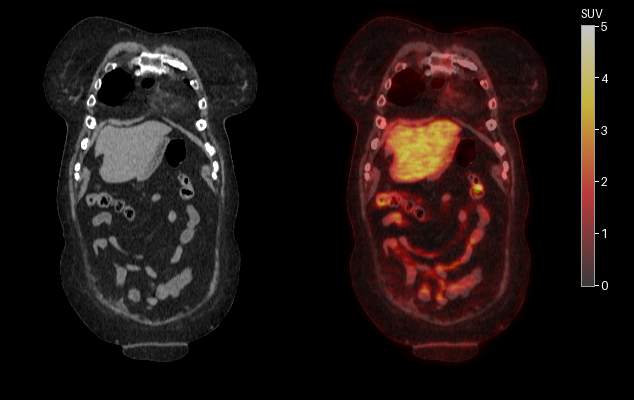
FDG PET/CT, coronal slice; CT on the left, PET fused with CT on the right.
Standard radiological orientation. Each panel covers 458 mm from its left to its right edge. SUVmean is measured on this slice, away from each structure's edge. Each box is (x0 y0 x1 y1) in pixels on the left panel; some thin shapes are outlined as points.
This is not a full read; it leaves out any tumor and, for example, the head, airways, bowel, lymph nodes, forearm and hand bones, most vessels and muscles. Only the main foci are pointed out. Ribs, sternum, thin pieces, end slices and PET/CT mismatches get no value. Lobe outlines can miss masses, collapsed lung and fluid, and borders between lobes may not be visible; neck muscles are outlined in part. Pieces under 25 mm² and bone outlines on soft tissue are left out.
The plane lies in the front part of the trunk.
| Structure | Location | Uptake |
|---|---|---|
| liver | (94 121 171 181) | SUVmean 3.1 |
| right middle lobe | (98 79 132 104) and (143 81 152 87) | SUVmean 0.4 |
| left upper lobe | (185 79 189 85) | - |
| right upper lobe | (102 68 129 81) | - |
| stomach | outline 163,137 167,137 168,143 158,166 154,168 147,178 137,180 136,175 141,174 147,167 | SUVmean 2.1 |
| sternum | (138 53 162 73) | - |
| right ribs | (95 79 100 88) and (87 96 94 106) and (86 118 94 129) and (81 140 86 148) | - |
| left ribs | (192 81 197 88) and (199 100 205 108) and (201 121 205 129) | - |